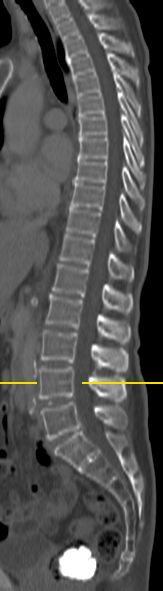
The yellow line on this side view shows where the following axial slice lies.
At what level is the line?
The slice is at L4.
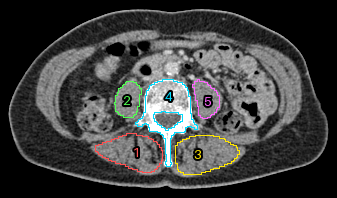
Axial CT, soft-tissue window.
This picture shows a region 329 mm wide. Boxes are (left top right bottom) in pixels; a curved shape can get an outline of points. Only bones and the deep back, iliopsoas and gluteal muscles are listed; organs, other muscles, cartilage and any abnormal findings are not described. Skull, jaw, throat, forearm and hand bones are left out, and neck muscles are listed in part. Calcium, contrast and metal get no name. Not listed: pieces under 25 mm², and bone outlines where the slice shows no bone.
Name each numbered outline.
1: right paraspinal muscles
2: right psoas muscle
3: left paraspinal muscles
4: L4
5: left psoas muscle